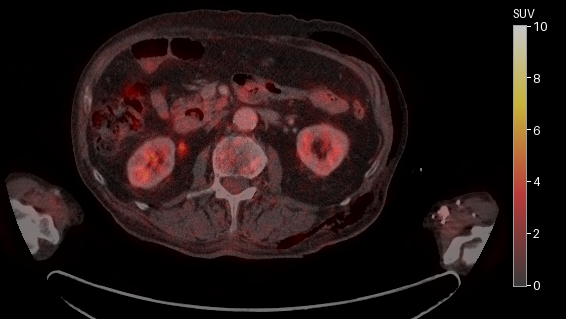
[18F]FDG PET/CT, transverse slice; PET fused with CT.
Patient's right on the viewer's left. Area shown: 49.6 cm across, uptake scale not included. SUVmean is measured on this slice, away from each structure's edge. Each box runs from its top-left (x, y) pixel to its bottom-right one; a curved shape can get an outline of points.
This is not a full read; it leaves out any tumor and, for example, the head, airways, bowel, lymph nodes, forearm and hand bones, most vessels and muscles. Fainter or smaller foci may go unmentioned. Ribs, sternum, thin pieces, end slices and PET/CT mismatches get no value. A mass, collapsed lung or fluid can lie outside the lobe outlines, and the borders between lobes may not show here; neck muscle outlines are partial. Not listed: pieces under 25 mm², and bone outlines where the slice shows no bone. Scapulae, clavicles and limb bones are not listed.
Abdomen.
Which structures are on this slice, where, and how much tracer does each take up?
Structures:
- Left kidney: (297, 125) to (347, 175); SUVmean 2.5
- Right kidney: (126, 136) to (174, 189); SUVmean 2.3
- Pancreas: (186, 94) to (220, 113)
- Aorta: (234, 107) to (257, 130); SUVmean 1.9
- Inferior vena cava: (206, 116) to (219, 129)
- Left deep back muscles: (241, 202) to (310, 241); SUVmean 0.6
- Right deep back muscles: (155, 202) to (228, 240); SUVmean 0.7
- Left psoas: (269, 151) to (279, 189)
- Right psoas: (194, 150) to (207, 184); SUVmean 0.5
- Vertebra: outline (226, 137) (248, 137) (265, 156) (262, 169) (253, 178) (242, 175) (219, 177) (220, 186) (232, 196) (256, 187) (251, 198) (237, 202) (233, 230) (231, 204) (227, 198) (214, 192) (188, 196) (207, 190) (214, 183) (212, 157) (217, 145); SUVmean 1.6
- Right ribs: (84, 90) to (90, 110) and (94, 170) to (103, 183) and (137, 202) to (148, 209)
- Left ribs: (365, 162) to (377, 176) and (340, 199) to (348, 204)
Increased uptake in or close to the right kidney lies at (142, 172) to (147, 176) and (148, 154) to (154, 161); highest among them: peak SUV 4.6 in this picture.